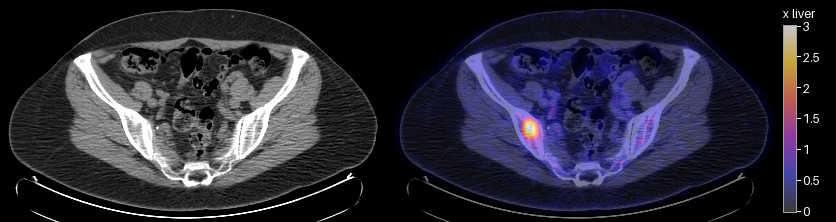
PET/CT with FDG, axial slice; left: CT; right: fused PET/CT.
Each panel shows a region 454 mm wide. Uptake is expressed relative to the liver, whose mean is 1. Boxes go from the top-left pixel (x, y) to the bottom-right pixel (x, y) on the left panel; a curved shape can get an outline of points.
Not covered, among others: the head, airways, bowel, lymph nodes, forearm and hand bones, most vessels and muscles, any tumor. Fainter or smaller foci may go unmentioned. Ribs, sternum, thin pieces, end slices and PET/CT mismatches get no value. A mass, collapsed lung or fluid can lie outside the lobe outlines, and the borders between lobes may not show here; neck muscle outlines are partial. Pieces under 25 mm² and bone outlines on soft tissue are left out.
Pelvic level.
[{"structure": "left iliac vein", "location": "(227, 98) to (239, 108)"}, {"structure": "right iliac vein", "location": "(147, 99) to (162, 106)"}, {"structure": "left gluteus maximus", "location": "outline (307, 118) (312, 119) (315, 128) (316, 135) (311, 143) (252, 176) (239, 181) (229, 179) (235, 168) (260, 155) (278, 138)", "uptake": "mean uptake 0.2 times the liver's"}, {"structure": "right gluteus maximus", "location": "outline (75, 119) (84, 121) (105, 140) (157, 170) (163, 176) (164, 182) (152, 183) (86, 151) (72, 134)", "uptake": "mean uptake 0.3 times the liver's"}, {"structure": "left gluteus medius", "location": "outline (311, 66) (316, 69) (319, 77) (314, 103) (306, 112) (268, 137) (273, 117) (296, 93)", "uptake": "mean uptake 0.3 times the liver's"}, {"structure": "right gluteus medius", "location": "outline (68, 81) (74, 82) (95, 106) (122, 129) (125, 142) (107, 136) (76, 112) (66, 93)", "uptake": "mean uptake 0.3 times the liver's"}, {"structure": "left gluteus minimus", "location": "(280, 84) to (299, 104)"}, {"structure": "right gluteus minimus", "location": "outline (77, 73) (95, 94) (113, 110) (115, 116) (88, 98) (81, 88)"}, {"structure": "left iliopsoas", "location": "(229, 62) to (292, 108)", "uptake": "mean uptake 0.3 times the liver's"}, {"structure": "right iliopsoas", "location": "(97, 72) to (152, 110)", "uptake": "mean uptake 0.4 times the liver's"}, {"structure": "left ilium", "location": "outline (294, 49) (308, 55) (294, 85) (271, 109) (258, 144) (244, 157) (239, 158) (243, 119) (267, 104) (288, 81) (294, 65)", "uptake": "mean uptake 0.7 times the liver's"}, {"structure": "right ilium", "location": "outline (86, 54) (90, 55) (90, 66) (105, 91) (119, 104) (136, 112) (150, 128) (153, 151) (151, 158) (145, 157) (132, 145) (118, 112) (92, 89) (86, 76) (74, 62) (79, 56)", "uptake": "mean uptake 0.8 times the liver's outside the focus"}, {"structure": "sacrum", "location": "outline (240, 121) (238, 158) (231, 163) (228, 171) (214, 176) (208, 185) (187, 186) (181, 179) (168, 178) (154, 159) (156, 152) (166, 159) (174, 173) (179, 173) (188, 163) (199, 162) (217, 170) (222, 164) (218, 159) (229, 151)", "uptake": "mean uptake 0.5 times the liver's"}]
Focal uptake in the right ilium, at (133, 121) to (145, 136): peak above 3 times the liver's mean, the top of the scale.